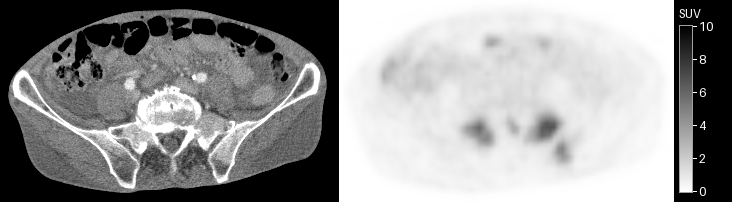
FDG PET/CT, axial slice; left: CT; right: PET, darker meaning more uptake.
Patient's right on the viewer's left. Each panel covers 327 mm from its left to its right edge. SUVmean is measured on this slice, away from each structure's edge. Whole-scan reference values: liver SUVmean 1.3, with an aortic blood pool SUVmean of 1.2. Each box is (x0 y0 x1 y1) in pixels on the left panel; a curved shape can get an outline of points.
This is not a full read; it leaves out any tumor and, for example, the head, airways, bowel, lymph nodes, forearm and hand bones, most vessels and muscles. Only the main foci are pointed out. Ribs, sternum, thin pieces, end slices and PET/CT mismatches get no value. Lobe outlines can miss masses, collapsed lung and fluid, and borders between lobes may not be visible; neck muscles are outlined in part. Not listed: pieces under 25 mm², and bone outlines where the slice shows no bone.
Pelvic level.
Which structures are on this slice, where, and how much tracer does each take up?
| Structure | Location | Uptake |
|---|---|---|
| left iliac artery | (193 72 207 82) | - |
| right iliac artery | (125 78 135 90) | - |
| left iliac vein | (176 78 200 93) | - |
| right iliac vein | (127 89 140 102) | - |
| left paraspinal muscles | (181 157 207 184) | mean SUV 0.4 |
| right paraspinal muscles | (139 157 167 188) | mean SUV 0.5 |
| left gluteus maximus | (238 162 257 173) | - |
| right gluteus maximus | (68 162 109 185) | mean SUV 0.5 |
| left gluteus medius | outline 308,97 313,100 313,110 279,134 263,153 242,156 242,148 251,135 271,118 | mean SUV 0.5 |
| right gluteus medius | outline 17,103 26,105 54,128 100,152 103,164 85,164 60,153 38,137 28,137 14,108 | mean SUV 0.5 |
| left psoas muscle | (205 75 233 108) | mean SUV 0.7 |
| left iliacus muscle | outline 287,86 289,86 287,93 261,116 252,119 239,119 234,116 236,111 252,111 267,105 275,100 | - |
| right iliopsoas muscle | (48 85 126 127) | mean SUV 0.7 |
| left iliac bone | outline 308,61 312,61 320,72 317,91 276,111 253,128 238,146 226,181 217,182 208,162 208,155 217,143 238,123 255,122 280,105 | mean SUV 0.8 outside the focus |
| right iliac bone | outline 20,69 29,72 39,94 60,117 77,128 106,131 135,158 138,170 132,188 119,184 95,145 14,96 13,81 | mean SUV 0.7 |
| sacrum | outline 194,111 201,112 202,118 233,122 233,127 226,133 217,133 206,148 202,148 193,137 173,157 175,170 171,167 170,154 179,150 187,136 183,128 156,132 156,139 166,153 150,142 139,153 126,137 116,139 108,133 108,128 135,122 137,117 181,125 | - |
| vertebra | (139 86 200 116) | mean SUV 1.5 |
There is a focus of increased uptake in the sacrum (SUV up to 6.8 here), at (196 117 219 139). There is a focus of increased uptake in the sacrum (SUV up to 5.9 here), at (130 122 150 141). There is a focus of increased uptake in the left iliac bone (SUV up to 4.7 here), at (219 145 225 156).